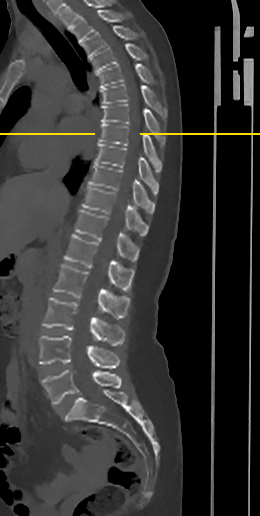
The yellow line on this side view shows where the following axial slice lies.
The slice is at T8.
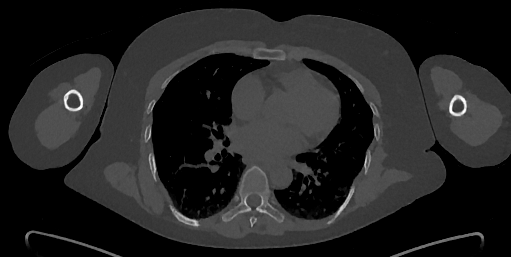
Axial CT, bone window.
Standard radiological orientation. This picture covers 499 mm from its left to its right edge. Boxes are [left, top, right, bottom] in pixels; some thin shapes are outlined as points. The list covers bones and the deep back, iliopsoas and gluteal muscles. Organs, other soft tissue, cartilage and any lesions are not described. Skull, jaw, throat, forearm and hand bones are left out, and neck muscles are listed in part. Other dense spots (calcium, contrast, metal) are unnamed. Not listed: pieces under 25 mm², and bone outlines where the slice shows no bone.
Labeled structures:
- Part of T7: [249, 219, 254, 228]
- T8: outline 252,166 260,168 267,177 268,205 276,209 282,221 267,213 238,213 230,221 223,221 226,213 240,205 241,179
- Left rib 4: [350, 77, 363, 91]
- Left rib 5: [370, 103, 378, 116]
- Left rib 6: [374, 125, 379, 139]
- Left rib 7: [364, 151, 370, 173]
- Left rib 8: [327, 186, 353, 224]
- Right rib 4: [162, 71, 178, 88]
- Right rib 5: [146, 100, 155, 113]
- Right rib 6: [145, 126, 150, 142]
- Right rib 7: [148, 154, 156, 181]
- Right rib 8: [170, 206, 199, 225]
- Sternum: [254, 48, 284, 59]
- Left humerus: [449, 94, 468, 116]
- Right humerus: [63, 88, 82, 112]
- Left paraspinal muscles: [257, 217, 290, 233]
- Right paraspinal muscles: [219, 215, 247, 233]